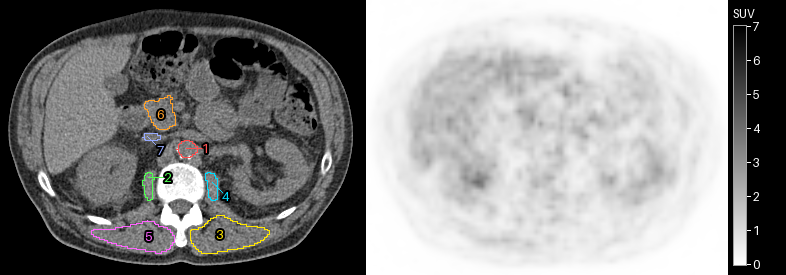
FDG PET/CT, axial view; left: CT; right: PET, darker meaning more uptake.
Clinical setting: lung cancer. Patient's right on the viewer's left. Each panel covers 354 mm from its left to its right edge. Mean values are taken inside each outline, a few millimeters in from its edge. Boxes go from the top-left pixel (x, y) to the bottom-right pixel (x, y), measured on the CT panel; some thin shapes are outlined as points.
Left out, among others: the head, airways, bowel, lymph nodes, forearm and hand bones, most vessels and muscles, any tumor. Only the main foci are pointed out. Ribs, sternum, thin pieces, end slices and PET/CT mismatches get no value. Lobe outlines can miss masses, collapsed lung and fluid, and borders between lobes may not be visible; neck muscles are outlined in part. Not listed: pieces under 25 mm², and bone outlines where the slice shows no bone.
Abdominal level.
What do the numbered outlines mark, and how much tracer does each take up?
1: aorta, SUVmean about 1.4
2: right psoas
3: left deep back muscles, SUVmean about 0.6
4: left psoas
5: right deep back muscles, SUVmean about 1.0
6: pancreas, SUVmean about 2.0
7: inferior vena cava
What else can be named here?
Gallbladder: (104, 73) to (127, 94); SUVmean about 1.8
Left kidney: (233, 138) to (309, 203); SUVmean about 1.6
Right kidney: (76, 146) to (137, 202); SUVmean about 2.0
Liver: (44, 44) to (130, 174); SUVmean about 1.8
Vertebrae (parts of two levels): (158, 163) to (203, 223) and (165, 214) to (195, 246); SUVmean about 1.3
Right ribs: (38, 170) to (53, 194) and (88, 215) to (109, 223)
Left ribs: (322, 152) to (331, 172) and (278, 207) to (295, 217)